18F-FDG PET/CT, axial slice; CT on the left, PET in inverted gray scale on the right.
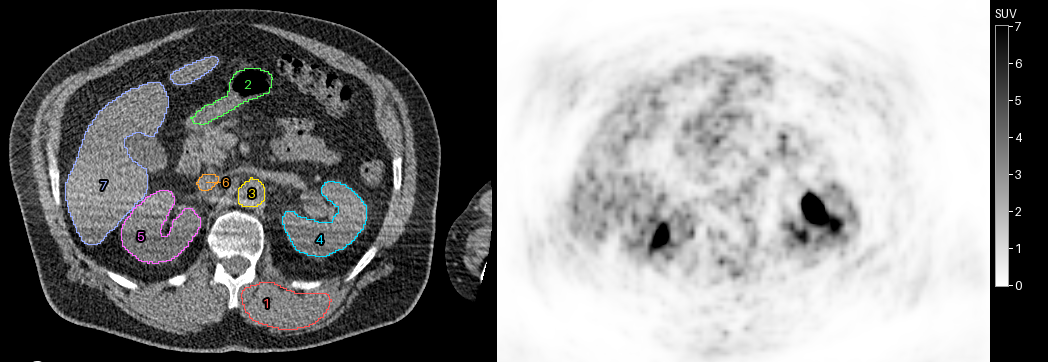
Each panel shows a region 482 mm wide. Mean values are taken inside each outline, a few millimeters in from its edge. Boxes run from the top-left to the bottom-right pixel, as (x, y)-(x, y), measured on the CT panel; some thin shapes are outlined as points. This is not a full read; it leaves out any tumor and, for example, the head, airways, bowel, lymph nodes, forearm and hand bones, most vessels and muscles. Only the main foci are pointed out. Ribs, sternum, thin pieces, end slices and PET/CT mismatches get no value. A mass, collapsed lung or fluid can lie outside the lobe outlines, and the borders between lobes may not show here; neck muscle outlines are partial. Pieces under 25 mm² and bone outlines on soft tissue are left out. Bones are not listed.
Abdominal level.
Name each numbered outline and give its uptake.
1: left deep back muscles, SUVmean 0.4
2: stomach, SUVmean 1.9; in or next to it: peak SUV 4.3 in this picture
3: aorta, SUVmean 2.1
4: left kidney, SUVmean 3.4
5: right kidney, SUVmean 3.3
6: inferior vena cava, SUVmean 1.6
7: liver, SUVmean 2.0
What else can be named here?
Gallbladder: (125, 133)-(166, 170); SUVmean 0.9
Pancreas: (193, 119)-(234, 166); SUVmean 2.4 outside the focus
Portal and splenic vein: (227, 134)-(234, 140)
Right deep back muscles: (138, 279)-(224, 327); SUVmean 0.4
Increased uptake in or close to the left kidney lies at (291, 222)-(311, 244) and (304, 191)-(346, 236); brightest of these: peak above SUV 7, the top of the scale. Increased uptake in or close to the right kidney lies at (151, 217)-(177, 255) and (192, 229)-(196, 236); brightest of these: peak above SUV 7, the top of the scale.
Focal uptake in the pancreas, at (217, 137)-(221, 143): peak SUV 5.2 in this picture.